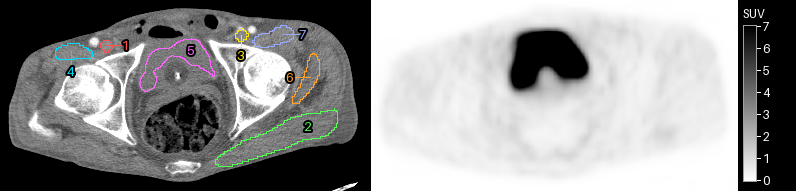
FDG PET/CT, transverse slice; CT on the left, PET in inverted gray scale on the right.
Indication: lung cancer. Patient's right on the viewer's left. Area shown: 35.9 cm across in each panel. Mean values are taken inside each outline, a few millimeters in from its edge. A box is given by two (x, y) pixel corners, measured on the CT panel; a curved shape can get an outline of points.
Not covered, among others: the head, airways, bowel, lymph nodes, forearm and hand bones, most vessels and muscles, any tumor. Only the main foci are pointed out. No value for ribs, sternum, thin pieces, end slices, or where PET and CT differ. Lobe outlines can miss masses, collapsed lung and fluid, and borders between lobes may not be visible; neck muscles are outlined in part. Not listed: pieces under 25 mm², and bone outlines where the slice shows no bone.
Pelvis.
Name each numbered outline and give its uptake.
1: right external iliac or femoral vein
2: left gluteus maximus, mean SUV 0.6
3: left external iliac or femoral vein
4: right iliopsoas muscle, mean SUV 0.6
5: bladder, peak above the display maximum of SUV 7
6: left gluteus minimus, mean SUV 0.6
7: left iliopsoas muscle, mean SUV 0.6
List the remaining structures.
Left external iliac or femoral artery: (247, 25)-(256, 33)
Right external iliac or femoral artery: (89, 37)-(99, 46)
Right gluteus maximus: (52, 139)-(159, 173); mean SUV 0.4
Left gluteus medius: (303, 59)-(340, 112); mean SUV 0.6
Right gluteus medius: (16, 99)-(32, 129)
Left pelvic bone around the acetabulum: outline (209, 39) (257, 48) (259, 50) (246, 70) (249, 84) (260, 93) (283, 96) (274, 109) (244, 127) (236, 136) (230, 132) (237, 118) (235, 88) (226, 68) (210, 49); mean SUV 0.7
Right pelvic bone around the acetabulum: outline (143, 42) (142, 55) (128, 74) (125, 85) (123, 112) (132, 137) (131, 143) (127, 143) (84, 119) (109, 103) (110, 85) (113, 94) (117, 89) (117, 79) (109, 73) (107, 76) (95, 63); mean SUV 0.9
Coccyx or lowest sacrum: (169, 160)-(199, 173)
Left femur: (243, 50)-(292, 99); mean SUV 0.4
Right femur: (53, 64)-(113, 117) and (28, 110)-(55, 138); mean SUV 0.5